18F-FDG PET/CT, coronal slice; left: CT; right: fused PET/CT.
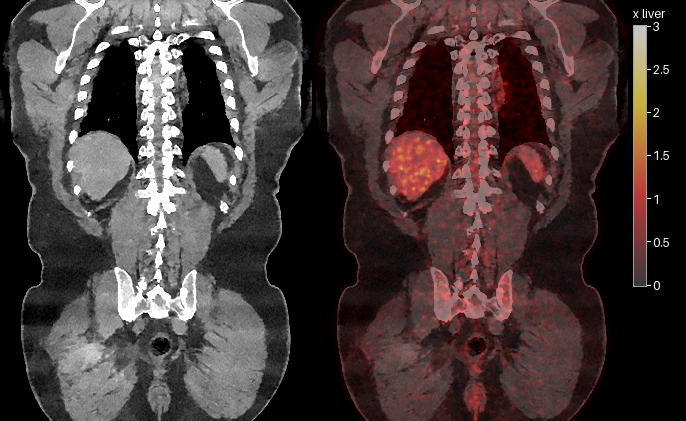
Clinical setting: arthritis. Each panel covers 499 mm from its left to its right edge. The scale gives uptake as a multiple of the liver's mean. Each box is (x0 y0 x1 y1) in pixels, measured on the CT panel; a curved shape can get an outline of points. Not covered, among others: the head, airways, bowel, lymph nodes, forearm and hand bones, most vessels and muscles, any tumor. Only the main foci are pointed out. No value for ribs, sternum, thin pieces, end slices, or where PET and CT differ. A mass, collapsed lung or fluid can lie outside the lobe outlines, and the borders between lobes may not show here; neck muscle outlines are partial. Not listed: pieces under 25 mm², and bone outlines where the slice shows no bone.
The plane lies in the back part of the trunk.
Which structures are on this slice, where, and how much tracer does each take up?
Anatomy and uptake:
- Liver: (73 131 130 198); mean uptake on this slice 1.0 times the whole liver's mean
- Lower lobe of the left lung: (182 47 233 160); about 0.3 x liver
- Lower lobe of the right lung: (79 54 137 161); about 0.2 x liver
- Upper lobe of the left lung: outline 190,37 191,39 192,37 194,42 203,47 207,56 204,56 198,53 195,49 187,46
- Upper lobe of the right lung: (100 40 131 65)
- Spleen: (202 146 226 180); about 0.7 x liver
- Aorta: (182 76 185 83)
- Left paraspinal muscles: (164 195 209 291) and (160 0 180 35); about 0.3 x liver
- Right paraspinal muscles: (113 202 154 279) and (131 0 154 35); about 0.3 x liver
- Left gluteus maximus: (186 289 262 415); about 0.2 x liver
- Right gluteus maximus: (49 296 132 420); about 0.2 x liver
- Left gluteus medius: (197 275 213 303); about 0.1 x liver
- Right gluteus medius: (94 270 116 324); about 0.2 x liver
- Left iliac bone: (180 270 195 318); about 0.7 x liver
- Right iliac bone: (115 267 134 321); about 0.5 x liver
- Sacrum: (132 285 187 320); about 0.5 x liver
- Left scapula: outline 213,0 240,0 230,7 229,14 237,20 242,29 244,43 249,54 256,56 256,73 252,74 250,71 248,57 243,45 243,36 238,25; about 0.4 x liver
- Right scapula: outline 76,0 90,2 104,0 102,4 93,8 86,18 78,24 71,48 64,61 64,66 60,71 56,71 55,64 58,54 66,50 71,44 77,22 86,13 85,7; about 0.5 x liver
- Vertebrae (parts of 17 levels): (155 4 158 10) and (155 17 159 25) and (171 24 174 28) and (153 30 161 39) and (139 34 174 51) and (143 51 154 61) and (159 51 170 63) and (146 62 151 74) and (161 62 166 74) and (146 82 152 96) and (161 82 166 94) and (161 97 168 109) and (147 99 153 110) and (147 112 153 124) and (162 112 167 121) and (162 126 170 139) and (147 127 153 138) and (162 140 171 158) and (146 142 153 156) and (162 157 172 178) and (145 165 154 176) and outline 151,180 156,187 157,194 161,194 164,191 166,180 173,187 182,187 184,190 184,194 174,193 168,195 170,213 163,208 162,202 158,201 156,214 153,214 151,197 136,196 136,191 145,190 and (147 201 152 214) and (171 202 174 210) and (154 212 165 231) and (155 235 163 250) and (155 251 161 266) and (154 270 160 281) and (143 282 145 286); about 0.4 x liver
- Right ribs: (112 26 127 33) and (129 37 138 45) and (96 42 109 51) and (135 51 140 59) and (87 59 97 68) and (138 62 145 74) and (80 75 89 85) and (140 77 145 90) and (77 91 85 100) and (142 94 146 104) and (75 109 81 119) and (141 109 146 120) and (140 126 145 136) and (69 131 76 143) and (139 146 145 155) and (66 161 72 171) and (136 169 143 178) and (74 186 79 194)
- Left ribs: (188 21 194 24) and (199 31 213 39) and (175 32 189 44) and (209 46 220 54) and (171 50 179 58) and (216 62 226 71) and (168 64 174 73) and (168 76 173 88) and (225 80 231 89) and (168 91 173 105) and (227 97 234 108) and (168 107 174 119) and (230 119 237 130) and (171 125 178 136) and (235 146 241 160) and (173 146 179 154) and (175 170 183 176) and (230 176 234 184) and (220 201 227 211)